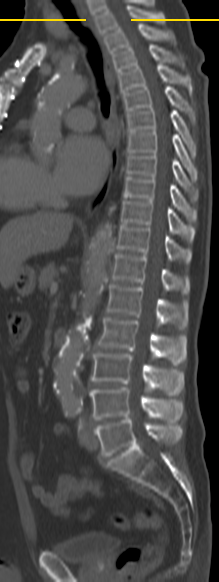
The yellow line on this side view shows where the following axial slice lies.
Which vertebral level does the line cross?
The slice is at T1.
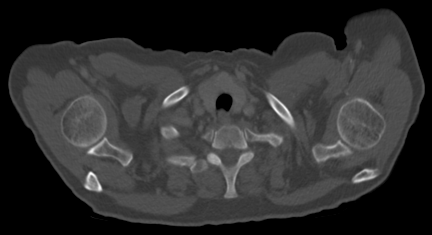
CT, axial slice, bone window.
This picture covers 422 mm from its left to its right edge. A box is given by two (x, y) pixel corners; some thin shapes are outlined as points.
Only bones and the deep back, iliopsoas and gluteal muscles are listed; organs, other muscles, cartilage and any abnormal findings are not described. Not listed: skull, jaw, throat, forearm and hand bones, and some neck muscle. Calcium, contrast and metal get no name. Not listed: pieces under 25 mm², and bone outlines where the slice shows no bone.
Labeled structures:
- T1 vertebra: (212, 126)-(247, 148) and outline (249, 151) (253, 152) (250, 161) (236, 172) (233, 183) (236, 196) (225, 198) (228, 187) (225, 175) (220, 166) (212, 164) (209, 159) (221, 160) (226, 168) (230, 168) (239, 161) (240, 155)
- Part of T2: (191, 159)-(207, 171) and (208, 154)-(219, 161)
- Left 1st rib: (248, 131)-(282, 145)
- Right 1st rib: (162, 126)-(178, 137)
- Right 2nd rib: (168, 155)-(196, 166)
- Left clavicle: outline (266, 92) (273, 95) (286, 107) (292, 118) (293, 127) (271, 106) (265, 96)
- Right clavicle: (163, 86)-(189, 107)
- Left humerus: (337, 97)-(385, 149)
- Right humerus: (61, 95)-(106, 148)
- Left scapula: (312, 138)-(355, 164) and (352, 169)-(377, 183)
- Right scapula: (83, 135)-(131, 166) and (85, 171)-(102, 192)
- Left deep back muscles: (237, 165)-(264, 191)
- Right deep back muscles: (196, 169)-(222, 193)